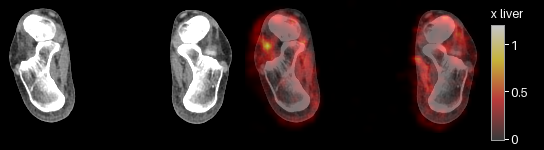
PET/CT with FDG, axial slice; CT on the left, PET fused with CT on the right.
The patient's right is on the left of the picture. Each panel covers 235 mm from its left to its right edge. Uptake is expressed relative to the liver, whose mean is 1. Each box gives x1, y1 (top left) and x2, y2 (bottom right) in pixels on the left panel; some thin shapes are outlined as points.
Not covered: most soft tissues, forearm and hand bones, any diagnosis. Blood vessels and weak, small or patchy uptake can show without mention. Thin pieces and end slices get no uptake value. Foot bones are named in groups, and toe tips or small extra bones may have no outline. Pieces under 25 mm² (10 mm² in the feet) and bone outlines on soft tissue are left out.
The slice passes through the ankles or feet.
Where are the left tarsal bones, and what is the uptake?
At x1=178 y1=16 x2=221 y2=112; about 0.1 x liver.
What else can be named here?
Right tarsal bones: x1=20 y1=15 x2=64 y2=111; about 0.1 x liver